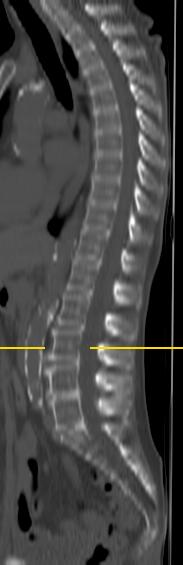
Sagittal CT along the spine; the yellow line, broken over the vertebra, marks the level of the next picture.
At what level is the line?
The slice is at L3.
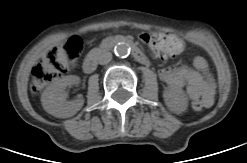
Transverse CT slice, soft-tissue window.
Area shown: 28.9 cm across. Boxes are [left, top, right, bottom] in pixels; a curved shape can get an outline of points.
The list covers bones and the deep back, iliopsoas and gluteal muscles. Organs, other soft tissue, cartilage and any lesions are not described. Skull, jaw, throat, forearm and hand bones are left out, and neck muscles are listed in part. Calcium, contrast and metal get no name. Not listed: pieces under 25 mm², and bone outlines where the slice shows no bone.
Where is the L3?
Outline 113,66 129,68 136,78 135,93 140,98 155,103 136,102 128,106 123,116 122,130 121,112 115,107 87,110 104,98 104,76.
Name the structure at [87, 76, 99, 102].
Right psoas muscle.
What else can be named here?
Left psoas muscle: [142, 69, 156, 98]
Right paraspinal muscles: [68, 114, 119, 138]
Left paraspinal muscles: [128, 108, 174, 136]